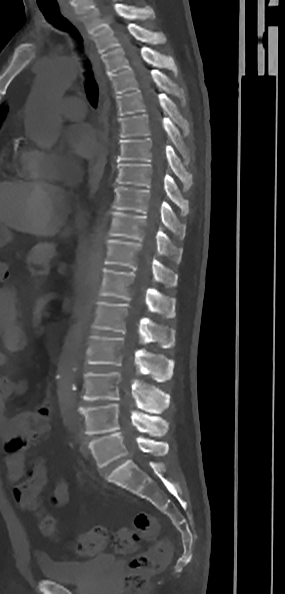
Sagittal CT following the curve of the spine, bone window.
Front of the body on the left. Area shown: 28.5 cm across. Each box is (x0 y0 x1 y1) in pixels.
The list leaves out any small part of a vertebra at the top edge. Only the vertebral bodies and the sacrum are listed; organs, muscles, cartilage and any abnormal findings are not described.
C7: (73 0 90 13) (only partly shown). T1: (84 11 103 31). The T2 vertebra is at (95 28 116 49). T3: (103 49 126 71). T4: (111 70 137 93). T5: (117 92 144 113). The T6 vertebra is at (121 114 147 136). T7 at (121 140 150 160). The T8 vertebra is at (118 164 150 185). The T9 vertebra is at (113 188 149 211). The T10 vertebra is at (111 212 144 239). T11: (106 242 140 265). T12: (102 270 133 299). L1 at (95 302 127 331). The L2 vertebra is at (87 336 122 363). The L3 vertebra is at (84 374 119 399). The L4 vertebra is at (83 404 117 433). L5: (90 434 125 465). Sacrum and coccyx: (104 458 192 571).